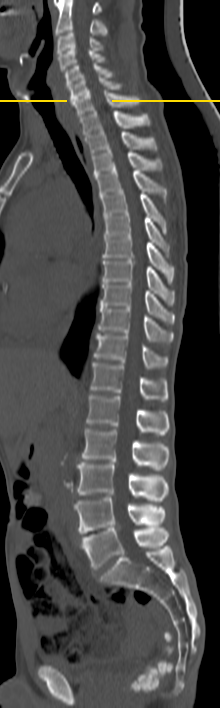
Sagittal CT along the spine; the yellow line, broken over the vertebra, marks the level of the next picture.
Level: C7.
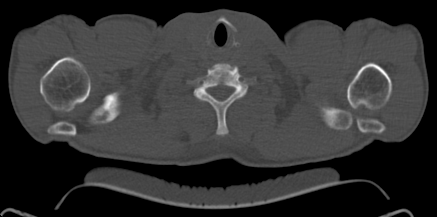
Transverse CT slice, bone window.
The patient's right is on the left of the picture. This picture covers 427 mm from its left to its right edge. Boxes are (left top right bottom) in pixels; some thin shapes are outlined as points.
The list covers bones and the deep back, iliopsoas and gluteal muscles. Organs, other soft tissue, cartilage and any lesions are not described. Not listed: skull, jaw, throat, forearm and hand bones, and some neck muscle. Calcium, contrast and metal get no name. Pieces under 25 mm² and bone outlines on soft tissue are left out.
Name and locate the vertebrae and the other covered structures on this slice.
Anatomy:
- Part of C6: (214 64 230 66)
- C7 vertebra: outline 214,67 236,67 239,81 250,78 256,81 227,107 224,113 226,134 217,134 216,110 206,100 197,99 194,87 187,83 204,77
- Left clavicle: (315 104 352 128)
- Right clavicle: (89 93 121 123)
- Left humerus: (347 62 392 113)
- Right humerus: (40 56 90 112)
- Left scapula: (356 110 384 133)
- Right scapula: (48 120 75 135)
- Left deep back muscles (part): (229 102 255 135)
- Right deep back muscles (part): (183 102 212 133)